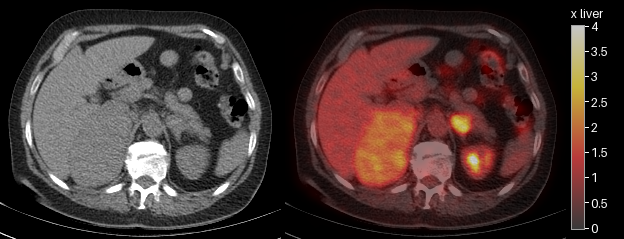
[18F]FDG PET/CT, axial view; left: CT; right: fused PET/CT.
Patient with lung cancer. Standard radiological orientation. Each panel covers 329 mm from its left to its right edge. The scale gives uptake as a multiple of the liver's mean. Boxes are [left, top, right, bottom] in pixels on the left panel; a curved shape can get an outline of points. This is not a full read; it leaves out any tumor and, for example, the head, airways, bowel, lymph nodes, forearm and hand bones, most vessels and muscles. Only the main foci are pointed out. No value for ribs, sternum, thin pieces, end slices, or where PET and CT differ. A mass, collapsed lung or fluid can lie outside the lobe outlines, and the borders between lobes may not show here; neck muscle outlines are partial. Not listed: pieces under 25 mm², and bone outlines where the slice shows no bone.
Abdominal level.
Anatomy and uptake:
Left adrenal: [172, 128, 180, 141]
Left kidney: [176, 145, 207, 179]; about 2.4 x liver
Liver: outline 123,36 150,36 155,39 145,52 126,62 115,76 101,81 96,92 85,95 84,99 87,103 98,105 106,101 118,101 128,108 119,112 114,108 90,108 82,111 84,119 76,125 65,161 72,176 62,179 46,165 35,144 33,109 39,89 52,69 74,46 78,45 84,54 89,46; here 1.0 times the whole liver's mean
Pancreas: [164, 91, 210, 141] and [120, 78, 159, 94]; about 0.7 x liver outside the focus
Spleen: [215, 130, 247, 176]; about 0.7 x liver
Stomach with its contents: [116, 61, 146, 81]; about 0.5 x liver
Aorta: [142, 114, 163, 136]; about 0.8 x liver
Portal or splenic vein: [120, 93, 157, 102]
Left paraspinal muscles: [147, 196, 202, 215]; about 0.3 x liver
Right paraspinal muscles: [86, 192, 137, 210]; about 0.4 x liver
Vertebrae (parts of two levels): [133, 144, 163, 155] and [128, 159, 165, 208]
Right ribs: [31, 76, 40, 92] and [26, 122, 30, 144] and [50, 174, 67, 188] and [106, 184, 123, 192]
Left ribs: [233, 65, 243, 79] and [246, 93, 254, 108] and [249, 133, 255, 153] and [214, 183, 228, 194] and [163, 184, 176, 195]
Increased uptake in or close to the left kidney lies at [182, 153, 195, 171]; peak above the display maximum of 4 x liver.
There is a focus of increased uptake at the edge of the pancreas (up to 3.3 x liver), at [166, 116, 184, 132].
There is increased uptake at [88, 113, 127, 138], [103, 150, 119, 167], [85, 138, 99, 146] and [107, 115, 113, 118] (brightest of these: up to 2.4 x liver).